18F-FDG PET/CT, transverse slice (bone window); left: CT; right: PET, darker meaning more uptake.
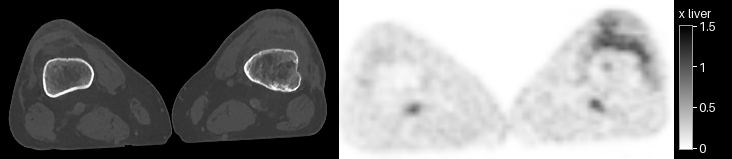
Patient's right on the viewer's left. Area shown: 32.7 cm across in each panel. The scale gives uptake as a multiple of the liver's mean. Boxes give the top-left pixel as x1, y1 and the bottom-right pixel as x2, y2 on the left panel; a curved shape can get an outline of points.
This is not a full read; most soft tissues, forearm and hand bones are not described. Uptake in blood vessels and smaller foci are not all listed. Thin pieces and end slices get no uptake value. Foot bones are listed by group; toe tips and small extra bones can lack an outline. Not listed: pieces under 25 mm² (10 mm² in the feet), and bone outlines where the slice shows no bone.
Thighs.
On this slice:
Left femur: x1=243 y1=46 x2=301 y2=91; mean uptake 0.2 times the liver's
Right femur: x1=41 y1=57 x2=94 y2=97; mean uptake 0.1 times the liver's